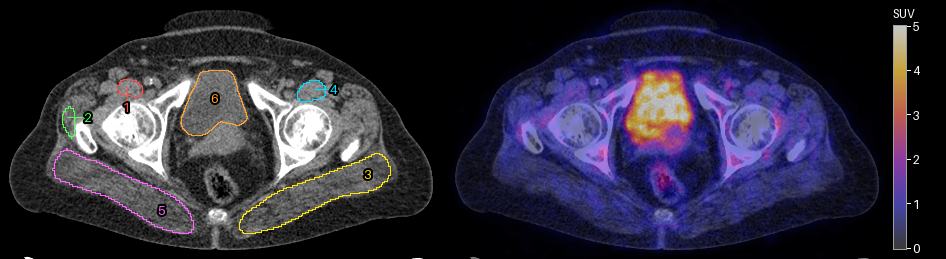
PET/CT with FDG, transverse slice; left: CT; right: fused PET/CT.
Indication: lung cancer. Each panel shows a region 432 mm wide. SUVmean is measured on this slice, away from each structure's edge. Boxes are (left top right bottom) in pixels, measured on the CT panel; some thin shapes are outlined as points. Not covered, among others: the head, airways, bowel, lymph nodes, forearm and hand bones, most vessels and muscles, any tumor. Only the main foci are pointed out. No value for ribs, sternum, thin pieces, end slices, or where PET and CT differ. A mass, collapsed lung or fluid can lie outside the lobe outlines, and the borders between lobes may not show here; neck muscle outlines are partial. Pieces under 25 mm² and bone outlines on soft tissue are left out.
Pelvis.
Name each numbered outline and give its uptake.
1: right iliopsoas, SUVmean 1.2
2: right gluteus medius
3: left gluteus maximus, SUVmean 0.7
4: left iliopsoas, SUVmean 1.1
5: right gluteus maximus, SUVmean 0.7
6: urinary bladder, peak above SUV 5, the top of the scale
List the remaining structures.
Left femoral artery: (286 79 293 85)
Right femoral artery: (143 77 151 84)
Left femoral vein: (277 82 284 90)
Right femoral vein: (152 79 161 87)
Left hip bone around the acetabulum: outline 249,81 291,105 289,112 280,119 280,131 296,147 314,152 308,163 293,167 279,180 281,155 272,115 253,103 246,88; SUVmean 1.4
Right hip bone around the acetabulum: outline 186,78 193,83 185,98 166,115 160,145 163,177 150,166 134,160 129,150 150,141 160,124 160,118 147,104; SUVmean 1.3
Coccyx or lowest sacrum: (209 210 226 221)
Left femur: (284 104 333 151) and (342 139 358 160); SUVmean 0.7
Right femur: (96 102 155 149) and (75 118 95 152); SUVmean 0.7